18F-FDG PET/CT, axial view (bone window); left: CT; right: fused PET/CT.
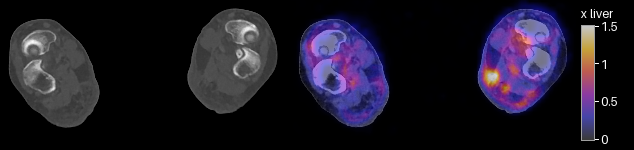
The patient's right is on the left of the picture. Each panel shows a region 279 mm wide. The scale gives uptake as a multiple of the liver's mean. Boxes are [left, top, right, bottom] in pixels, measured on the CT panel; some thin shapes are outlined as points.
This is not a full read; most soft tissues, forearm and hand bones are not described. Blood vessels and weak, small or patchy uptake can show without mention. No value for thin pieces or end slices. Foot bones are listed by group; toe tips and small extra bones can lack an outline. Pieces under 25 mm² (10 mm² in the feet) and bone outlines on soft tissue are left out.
Ankle or foot level.
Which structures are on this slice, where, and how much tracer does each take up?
Left tarsal bones, [225, 19, 259, 78], mean uptake 0.2 times the liver's outside the focus. Right tarsal bones, [21, 30, 55, 92], mean uptake 0.2 times the liver's.
Focal uptake in the left ankle or foot, at [193, 68, 209, 86]: peak above 1.5 times the liver's mean, the top of the scale. There is a focus of increased uptake at the edge of the left tarsal bones (peak uptake 0.9 times the liver's mean), at [225, 36, 239, 45]. Blood vessels and other physiologic uptake can look like this, as can disease.